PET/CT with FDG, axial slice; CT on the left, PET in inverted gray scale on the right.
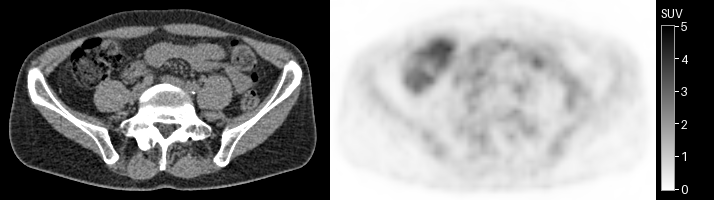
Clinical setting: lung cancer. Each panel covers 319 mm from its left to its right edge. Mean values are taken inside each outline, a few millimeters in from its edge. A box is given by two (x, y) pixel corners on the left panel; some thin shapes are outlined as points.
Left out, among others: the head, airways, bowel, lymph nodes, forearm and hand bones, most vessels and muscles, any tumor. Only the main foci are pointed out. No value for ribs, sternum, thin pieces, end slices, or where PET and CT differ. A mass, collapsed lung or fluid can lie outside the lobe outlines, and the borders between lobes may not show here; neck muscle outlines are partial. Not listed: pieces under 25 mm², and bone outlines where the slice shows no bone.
The slice passes through the pelvis.
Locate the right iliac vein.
At (131, 84)-(144, 98).
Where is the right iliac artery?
At (142, 75)-(152, 84).
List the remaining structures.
Right paraspinal muscles: (119, 145)-(160, 177); mean SUV 0.8
Left psoas muscle: (197, 76)-(230, 114); mean SUV 0.7
Vertebra: (141, 84)-(176, 100)
Right iliac bone: outline (36, 65) (53, 97) (65, 110) (80, 121) (107, 131) (110, 144) (118, 155) (113, 163) (104, 160) (101, 148) (87, 132) (56, 110) (31, 98) (28, 73); mean SUV 1.1
Left iliac vein: (162, 76)-(189, 92)
Left gluteus medius: outline (293, 93) (295, 100) (283, 123) (257, 146) (243, 154) (234, 154) (242, 136); mean SUV 0.6
Left iliac bone: outline (291, 59) (301, 70) (297, 86) (244, 131) (233, 145) (227, 163) (219, 166) (214, 156) (221, 149) (224, 131) (238, 127) (258, 114) (278, 89) (285, 64); mean SUV 1.1
Right iliacus muscle: (68, 108)-(100, 123)
Left iliacus muscle: (228, 107)-(258, 124)
Sacrum: (122, 102)-(195, 147); mean SUV 1.3
Left paraspinal muscles: (170, 148)-(212, 177); mean SUV 0.7
Right gluteus medius: outline (39, 107) (53, 111) (84, 131) (95, 142) (96, 152) (48, 123) (40, 115); mean SUV 0.5
Left iliac artery: (187, 82)-(200, 94)
Right psoas muscle: (94, 81)-(129, 112); mean SUV 0.7